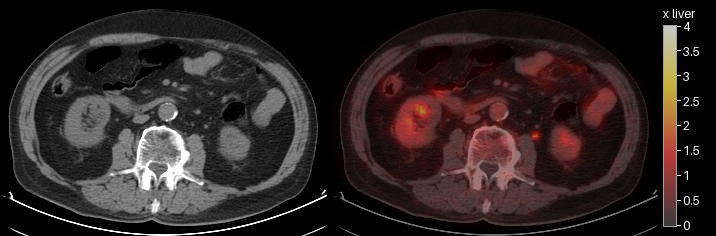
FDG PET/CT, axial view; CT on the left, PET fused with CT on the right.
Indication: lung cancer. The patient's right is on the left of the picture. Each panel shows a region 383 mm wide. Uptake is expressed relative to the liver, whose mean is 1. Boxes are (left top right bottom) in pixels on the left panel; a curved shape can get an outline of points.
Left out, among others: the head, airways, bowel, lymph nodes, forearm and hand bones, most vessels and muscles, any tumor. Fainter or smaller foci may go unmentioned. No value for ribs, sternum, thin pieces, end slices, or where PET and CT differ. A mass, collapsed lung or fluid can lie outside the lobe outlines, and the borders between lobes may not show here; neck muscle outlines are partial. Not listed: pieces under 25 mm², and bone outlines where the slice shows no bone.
Abdomen.
Left kidney (219 126 250 160): mean uptake 1.1 times the liver's. Right kidney, (64 95 110 146), mean uptake 1.1 times the liver's. Aorta (158 103 177 120): mean uptake 0.8 times the liver's. Inferior vena cava: (133 115 149 123). Left deep back muscles, (162 183 218 213), mean uptake 0.3 times the liver's. The right deep back muscles are at (86 178 150 212), mean uptake 0.3 times the liver's. Left psoas (188 136 203 173): mean uptake 0.3 times the liver's. Right psoas, (113 131 131 167), mean uptake 0.3 times the liver's. Vertebrae (parts of two levels), (120 126 202 189) and (145 177 149 188) and (152 201 158 210), mean uptake 0.7 times the liver's.
Increased uptake in or close to the right kidney lies at (87 107 92 113); peak uptake 2.3 times the liver's mean.